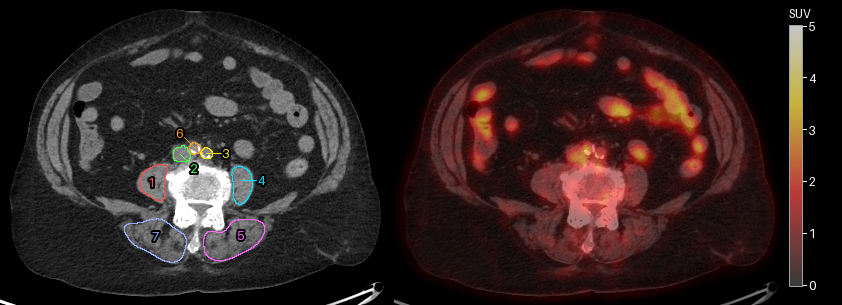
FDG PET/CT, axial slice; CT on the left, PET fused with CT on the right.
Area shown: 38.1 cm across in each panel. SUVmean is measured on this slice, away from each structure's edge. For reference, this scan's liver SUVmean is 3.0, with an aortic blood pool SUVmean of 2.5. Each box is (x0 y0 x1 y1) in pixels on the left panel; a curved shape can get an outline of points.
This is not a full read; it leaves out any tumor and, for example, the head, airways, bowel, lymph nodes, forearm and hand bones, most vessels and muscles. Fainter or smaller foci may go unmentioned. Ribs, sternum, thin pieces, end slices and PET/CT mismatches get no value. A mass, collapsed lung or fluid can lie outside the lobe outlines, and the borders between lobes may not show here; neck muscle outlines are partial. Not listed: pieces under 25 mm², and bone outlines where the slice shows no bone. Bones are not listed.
Abdomen.
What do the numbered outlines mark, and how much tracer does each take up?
1: right psoas, SUVmean 0.9
2: inferior vena cava, SUVmean 2.4, below the liver
3: left common iliac artery
4: left psoas, SUVmean 0.9
5: left deep back muscles, SUVmean 0.8
6: right common iliac artery
7: right deep back muscles, SUVmean 0.7